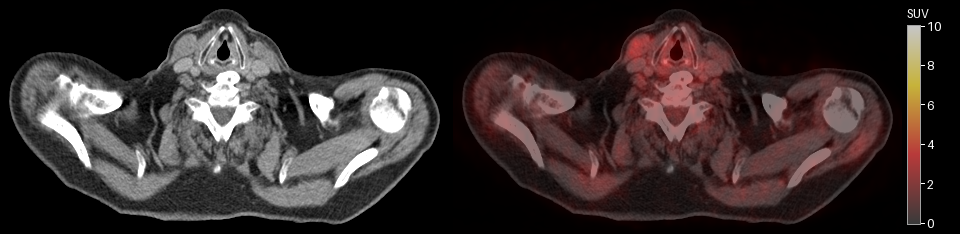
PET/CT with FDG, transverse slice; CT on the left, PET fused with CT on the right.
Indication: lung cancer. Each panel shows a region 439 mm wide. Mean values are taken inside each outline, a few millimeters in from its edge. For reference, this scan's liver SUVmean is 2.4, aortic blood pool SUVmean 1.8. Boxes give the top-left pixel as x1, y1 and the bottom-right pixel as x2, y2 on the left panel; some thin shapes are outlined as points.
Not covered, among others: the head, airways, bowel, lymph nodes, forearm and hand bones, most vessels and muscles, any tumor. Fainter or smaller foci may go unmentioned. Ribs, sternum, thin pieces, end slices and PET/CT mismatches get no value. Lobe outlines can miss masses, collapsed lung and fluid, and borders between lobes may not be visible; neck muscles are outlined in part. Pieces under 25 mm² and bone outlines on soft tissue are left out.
Lower neck.
The left deep back muscles (part) are at x1=230 y1=126 x2=259 y2=165, SUVmean 0.9. The right deep back muscles (part) are at x1=179 y1=122 x2=210 y2=160, SUVmean 0.8. Left clavicle, x1=309 y1=93 x2=333 y2=122, SUVmean 0.6. Right clavicle x1=74 y1=85 x2=121 y2=116: SUVmean 1.0. Left humerus x1=369 y1=87 x2=410 y2=134: SUVmean 0.5. The left scapula is at outline 372,148 379,150 377,154 356,168 342,185 335,187 337,179 349,162 359,153, SUVmean 1.1. Right scapula, outline 59,75 77,85 73,107 67,109 66,103 62,102 56,111 78,133 89,166 64,136 40,118 47,101 47,89, SUVmean 1.0. Cervical vertebrae (parts of two levels) x1=202 y1=72 x2=238 y2=101 and x1=208 y1=96 x2=224 y2=105 and outline 190,98 207,104 213,120 222,127 245,102 252,101 258,106 249,112 246,121 236,122 226,140 217,141 210,127 203,120 194,118 194,110 185,101 and x1=227 y1=98 x2=238 y2=106: SUVmean 1.6.